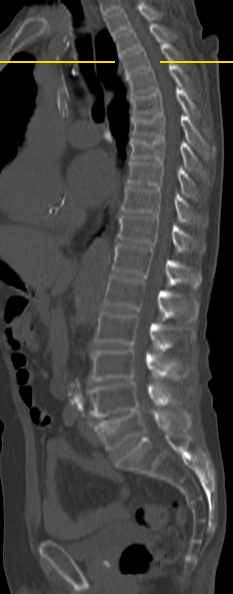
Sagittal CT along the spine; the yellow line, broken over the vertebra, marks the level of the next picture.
The line crosses the T4 vertebral body.
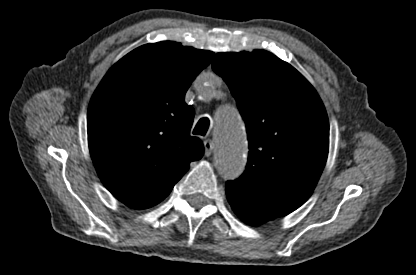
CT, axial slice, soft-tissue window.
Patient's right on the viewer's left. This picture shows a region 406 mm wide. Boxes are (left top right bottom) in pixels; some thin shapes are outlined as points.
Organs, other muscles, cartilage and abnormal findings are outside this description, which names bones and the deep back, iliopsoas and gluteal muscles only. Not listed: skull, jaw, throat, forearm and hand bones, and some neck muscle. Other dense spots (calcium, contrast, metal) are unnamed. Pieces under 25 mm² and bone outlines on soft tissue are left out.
On this slice:
T4 vertebra: (182 162 216 198) and outline 177,204 190,207 195,213 216,208 196,228 190,243 191,228 188,216 175,207
Part of T5: (160 214 177 224) and (215 219 227 232) and (178 201 188 207) and (202 205 213 209)
Left 2nd rib: outline 263,42 274,44 280,50 290,53 310,76 311,81 293,64 263,46
Left 3rd rib: (328 120 338 169)
Left 4th rib: outline 312,197 314,197 313,204 305,215 291,226 283,227 283,219
Left 5th rib: outline 221,197 226,211 238,223 254,231 257,235 243,235 232,228 219,208 218,202
Right 2nd rib: (117 34 156 58)
Right 3rd rib: (78 114 88 156)
Right 4th rib: (95 185 116 209)
Right 5th rib: (146 196 176 225)
Sternum: (200 29 238 51)
Left scapula: outline 349,185 359,186 361,192 344,201 331,221 304,231 292,244 289,254 279,253 308,226 329,220
Right scapula: outline 50,146 66,152 65,177 72,191 109,227 108,236 86,231 90,225 88,214 68,189 63,177 63,165 49,154
Left deep back muscles: (200 221 228 243)
Right deep back muscles: (162 217 188 238)